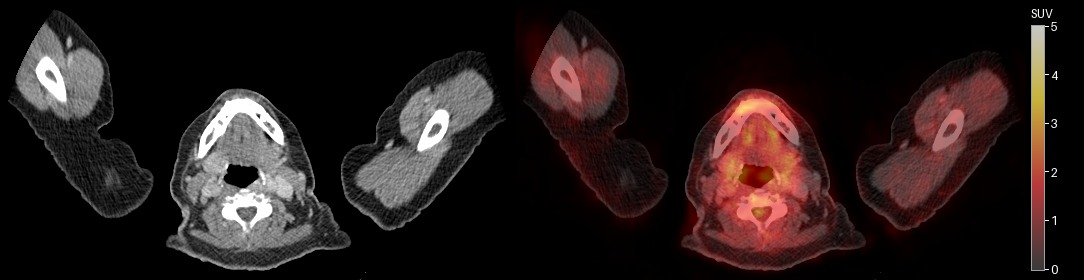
FDG PET/CT, axial slice; left: CT; right: fused PET/CT.
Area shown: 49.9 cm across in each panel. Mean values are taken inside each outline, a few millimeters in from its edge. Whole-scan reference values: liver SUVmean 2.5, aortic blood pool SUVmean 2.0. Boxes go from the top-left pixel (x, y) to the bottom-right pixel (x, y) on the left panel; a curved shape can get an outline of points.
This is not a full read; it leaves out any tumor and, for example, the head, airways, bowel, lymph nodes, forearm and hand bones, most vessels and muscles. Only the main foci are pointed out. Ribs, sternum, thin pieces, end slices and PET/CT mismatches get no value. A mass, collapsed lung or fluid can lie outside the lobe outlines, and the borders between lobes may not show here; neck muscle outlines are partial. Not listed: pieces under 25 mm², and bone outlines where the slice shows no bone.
Level of the middle cervical spine.
Anatomy and uptake:
Left deep back muscles (part): (257, 229) to (266, 238)
Left humerus: (417, 110) to (448, 151); SUVmean 0.8
Right humerus: (35, 55) to (66, 102); SUVmean 1.0
Cervical vertebra: (221, 193) to (271, 232); SUVmean 2.2